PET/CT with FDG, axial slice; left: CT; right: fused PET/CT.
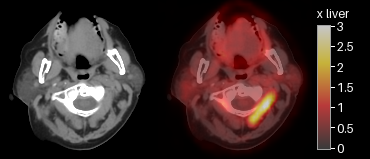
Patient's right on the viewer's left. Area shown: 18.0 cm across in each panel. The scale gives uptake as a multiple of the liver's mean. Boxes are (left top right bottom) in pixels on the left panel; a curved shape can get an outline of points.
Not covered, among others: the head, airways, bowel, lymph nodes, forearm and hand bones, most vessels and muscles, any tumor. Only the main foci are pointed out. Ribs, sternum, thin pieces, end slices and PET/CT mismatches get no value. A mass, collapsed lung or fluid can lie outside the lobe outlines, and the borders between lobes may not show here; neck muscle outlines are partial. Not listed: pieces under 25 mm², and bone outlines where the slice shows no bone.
Level of the upper cervical spine.
Structures:
- Cervical vertebrae (parts of two levels): outline 75,85 77,94 71,101 72,106 80,111 96,109 87,116 72,112 59,100 52,98 55,93 and (79 85 94 96) and (92 87 103 98)
A focus of increased uptake lies at the level of the upper neck, left of the midline, next to the spine, at (90 92 117 124); peak above 3 times the liver's mean, the top of the scale.